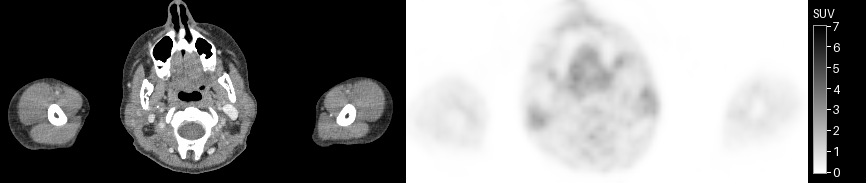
PET/CT with FDG, axial slice; left: CT; right: PET, darker meaning more uptake.
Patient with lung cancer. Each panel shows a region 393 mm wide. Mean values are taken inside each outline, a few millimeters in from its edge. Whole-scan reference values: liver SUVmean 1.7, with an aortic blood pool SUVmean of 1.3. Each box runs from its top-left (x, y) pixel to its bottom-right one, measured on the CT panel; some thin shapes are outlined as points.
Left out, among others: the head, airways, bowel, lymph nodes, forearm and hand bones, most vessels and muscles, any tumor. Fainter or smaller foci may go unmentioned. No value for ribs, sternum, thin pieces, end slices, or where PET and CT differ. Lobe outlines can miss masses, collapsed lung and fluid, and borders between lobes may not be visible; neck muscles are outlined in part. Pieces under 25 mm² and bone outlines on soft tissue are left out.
Level of the upper cervical spine.
The left humerus is at (336, 104) to (355, 126), SUVmean 0.5. Right humerus, (48, 104) to (66, 126), SUVmean 0.6. Cervical vertebrae (parts of two levels) at (166, 108) to (173, 122) and (172, 108) to (213, 131) and (211, 109) to (217, 121) and (178, 134) to (207, 159).
Focal uptake at the level of the upper neck, right of the midline, in front of the spine, at (166, 72) to (174, 82): peak SUV 3.0 in this picture. Focal uptake at the level of the upper neck, near the midline, in front of the spine, at (196, 74) to (201, 79): peak SUV 2.6 in this picture.